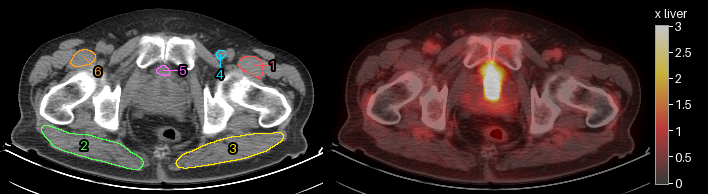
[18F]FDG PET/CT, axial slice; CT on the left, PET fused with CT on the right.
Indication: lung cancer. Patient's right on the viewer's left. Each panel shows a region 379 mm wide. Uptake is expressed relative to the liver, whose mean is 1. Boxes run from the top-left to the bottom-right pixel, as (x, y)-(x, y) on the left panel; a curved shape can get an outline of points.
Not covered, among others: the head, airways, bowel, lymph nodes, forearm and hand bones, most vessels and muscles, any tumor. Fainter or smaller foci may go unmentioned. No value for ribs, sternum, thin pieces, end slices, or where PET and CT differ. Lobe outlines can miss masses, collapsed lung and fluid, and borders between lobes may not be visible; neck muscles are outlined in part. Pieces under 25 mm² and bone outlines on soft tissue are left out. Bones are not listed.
The slice passes through the pelvis.
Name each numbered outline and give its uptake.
1: left iliopsoas, mean uptake 0.3 times the liver's
2: right gluteus maximus, mean uptake 0.3 times the liver's
3: left gluteus maximus, mean uptake 0.3 times the liver's
4: left femoral vein
5: urinary bladder
6: right iliopsoas, mean uptake 0.4 times the liver's
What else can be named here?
Left femoral artery: (226, 48)-(234, 58)
Right femoral artery: (96, 42)-(104, 50)
Right femoral vein: (106, 45)-(111, 50)
Increased uptake in or close to the urinary bladder lies at (155, 62)-(174, 100); peak over 3 x liver, where the scale ends.